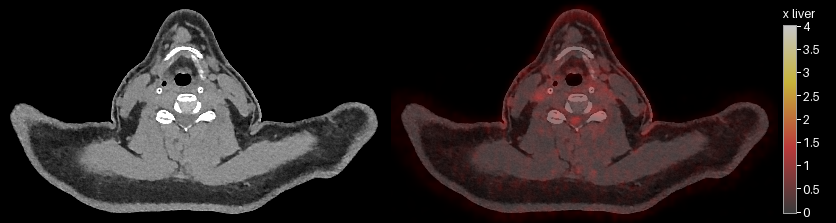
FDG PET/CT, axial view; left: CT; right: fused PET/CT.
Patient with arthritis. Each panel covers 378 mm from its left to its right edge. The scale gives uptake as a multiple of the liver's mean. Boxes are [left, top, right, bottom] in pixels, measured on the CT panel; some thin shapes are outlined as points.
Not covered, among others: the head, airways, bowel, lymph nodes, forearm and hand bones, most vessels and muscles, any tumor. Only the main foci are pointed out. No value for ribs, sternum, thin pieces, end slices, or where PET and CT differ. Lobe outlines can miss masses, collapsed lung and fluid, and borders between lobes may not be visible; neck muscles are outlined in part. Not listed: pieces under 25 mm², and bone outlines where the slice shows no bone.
Level of the middle cervical spine.
Cervical vertebrae (parts of two levels): [178, 93, 195, 99] and [173, 102, 183, 112] and [191, 102, 203, 113] and outline 161,110 169,113 179,125 185,128 208,111 212,111 215,118 212,121 198,122 184,132 173,121 158,121 156,116.